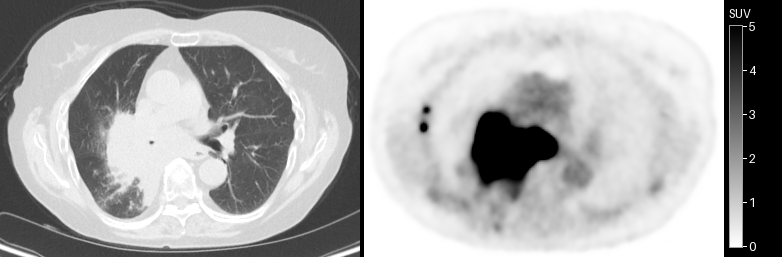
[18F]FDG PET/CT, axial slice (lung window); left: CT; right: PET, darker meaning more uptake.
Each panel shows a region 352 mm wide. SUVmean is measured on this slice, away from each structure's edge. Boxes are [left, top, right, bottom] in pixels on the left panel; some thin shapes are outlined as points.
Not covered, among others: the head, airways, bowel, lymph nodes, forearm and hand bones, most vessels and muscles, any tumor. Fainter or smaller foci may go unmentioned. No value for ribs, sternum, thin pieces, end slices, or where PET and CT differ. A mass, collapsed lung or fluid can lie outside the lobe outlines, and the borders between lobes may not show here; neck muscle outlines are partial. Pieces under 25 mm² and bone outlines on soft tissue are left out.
The slice passes through the chest.
Left lower lobe [209, 131, 293, 213]: SUVmean 0.7. Right lower lobe, [75, 149, 146, 218], SUVmean 1.3. Left upper lobe [178, 45, 294, 135]: SUVmean 0.6. The right upper lobe is at [69, 43, 166, 156], SUVmean 0.5. The aorta is at [146, 69, 179, 102] and [198, 157, 226, 185], SUVmean 2.2. Pulmonary artery, [150, 81, 200, 126] and [225, 138, 233, 148], SUVmean 2.5. Left deep back muscles [187, 215, 218, 232]: SUVmean 1.1. Right deep back muscles, [149, 217, 178, 233], SUVmean 1.1. Left scapula at [301, 134, 325, 169]. Right scapula at [34, 135, 68, 186]. The sternum is at [171, 33, 198, 45]. The vertebra is at [164, 161, 196, 201] and [163, 205, 199, 223], SUVmean 1.3. Right ribs: [77, 60, 101, 90] and [60, 102, 67, 114] and [57, 123, 65, 132] and [59, 137, 67, 152] and [68, 159, 78, 186] and outline 161,205 159,214 140,227 117,227 103,219 121,223 140,222 152,216. Left ribs: [269, 68, 285, 86] and [291, 94, 298, 105] and [296, 105, 303, 120] and [295, 127, 303, 141] and [286, 149, 295, 175] and outline 205,206 227,216 243,216 265,207 265,209 253,219 233,222 213,218 203,210.
An area of increased uptake lies in the chest, right of the midline, next to the right lower lobe and the right upper lobe, covering [107, 112, 193, 184]; peak above SUV 5, the top of the scale.